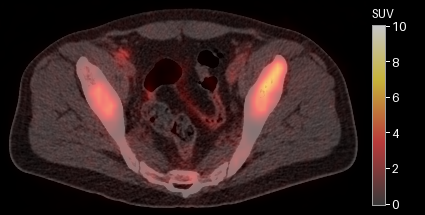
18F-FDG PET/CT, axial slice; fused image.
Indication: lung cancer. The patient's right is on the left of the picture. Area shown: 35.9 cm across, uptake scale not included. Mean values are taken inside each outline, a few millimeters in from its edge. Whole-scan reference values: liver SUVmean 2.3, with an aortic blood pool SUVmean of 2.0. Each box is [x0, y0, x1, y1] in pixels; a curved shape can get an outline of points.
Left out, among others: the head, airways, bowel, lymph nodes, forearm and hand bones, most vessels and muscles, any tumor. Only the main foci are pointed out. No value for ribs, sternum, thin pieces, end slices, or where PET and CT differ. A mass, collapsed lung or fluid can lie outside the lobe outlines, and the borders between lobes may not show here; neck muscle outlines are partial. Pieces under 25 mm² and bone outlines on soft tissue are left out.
Pelvic level.
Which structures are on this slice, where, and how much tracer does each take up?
| Structure | Location | Uptake |
|---|---|---|
| left iliac artery | [235, 53, 246, 64] | - |
| right iliac artery | [115, 53, 125, 63] | - |
| left iliac vein | [226, 60, 239, 83] | - |
| right iliac vein | [123, 60, 136, 75] | - |
| left gluteus maximus | outline 332,133 333,144 325,152 274,167 249,180 238,180 241,171 264,154 | SUVmean about 0.5 |
| right gluteus maximus | outline 35,128 58,141 103,154 136,174 139,181 120,180 96,170 50,160 33,146 | SUVmean about 0.5 |
| left gluteus medius | [264, 64, 334, 146] | SUVmean about 0.5 |
| right gluteus medius | [32, 71, 80, 140] | SUVmean about 0.5 |
| left gluteus minimus | [272, 62, 303, 121] | SUVmean about 0.7 |
| right gluteus minimus | outline 60,64 68,65 77,92 96,114 102,129 86,123 67,103 58,83 57,68 | SUVmean about 0.6 |
| left iliopsoas | [237, 40, 291, 90] | SUVmean about 0.8 |
| right iliopsoas | [69, 44, 126, 93] | SUVmean about 0.9 |
| left ilium | outline 276,56 283,56 286,61 280,98 264,119 241,166 228,175 231,159 244,134 248,90 | SUVmean about 3.6 |
| right ilium | outline 79,58 97,67 117,93 123,138 137,166 130,167 125,163 118,142 90,108 76,72 | SUVmean about 2.7 |
| sacrum | [141, 162, 227, 197] | SUVmean about 1.6 |